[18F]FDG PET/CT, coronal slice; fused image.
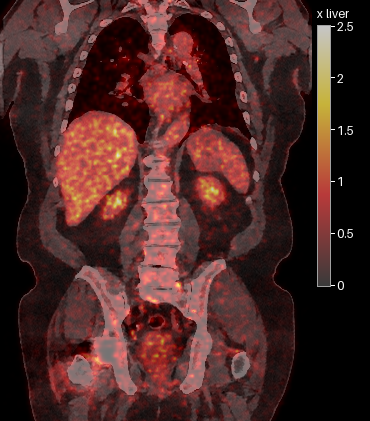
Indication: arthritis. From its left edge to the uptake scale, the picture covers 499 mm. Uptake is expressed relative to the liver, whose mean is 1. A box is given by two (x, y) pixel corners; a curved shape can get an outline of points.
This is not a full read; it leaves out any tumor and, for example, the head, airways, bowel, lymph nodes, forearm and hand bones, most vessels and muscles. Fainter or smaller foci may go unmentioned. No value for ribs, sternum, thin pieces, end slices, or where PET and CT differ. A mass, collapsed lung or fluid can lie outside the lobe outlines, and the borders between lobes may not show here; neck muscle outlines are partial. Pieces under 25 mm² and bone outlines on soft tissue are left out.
The plane lies in the middle of the trunk.
Left kidney (196, 175)-(223, 205): about 1.2 x liver. Right kidney, (103, 191)-(126, 216), about 1.4 x liver. The liver is at (58, 111)-(137, 225), mean uptake on this slice 1.1 times the whole liver's mean. The lower lobe of the left lung is at (182, 79)-(249, 139), about 0.2 x liver. The lower lobe of the right lung is at (67, 72)-(148, 141) and (124, 64)-(143, 79) and (115, 87)-(125, 95), about 0.2 x liver. The upper lobe of the left lung is at (169, 12)-(234, 83), about 0.2 x liver. Upper lobe of the right lung (82, 16)-(148, 78): about 0.2 x liver. The spleen is at (186, 126)-(249, 191), about 0.8 x liver. Left atrium, (148, 79)-(177, 104), about 0.9 x liver. The aorta is at (161, 119)-(188, 145) and (173, 31)-(192, 54), about 0.8 x liver. Pulmonary artery: (182, 55)-(194, 64). The left gluteus maximus is at (224, 397)-(252, 420) and (247, 372)-(260, 393), about 0.2 x liver. Right gluteus maximus, (69, 397)-(85, 420), about 0.2 x liver. Left gluteus medius (212, 270)-(259, 348): about 0.3 x liver. The right gluteus medius is at (53, 281)-(91, 361), about 0.2 x liver. The left gluteus minimus is at (216, 334)-(226, 346). Right gluteus minimus, (90, 310)-(102, 338), about 0.3 x liver. Left psoas muscle (178, 199)-(198, 258): about 0.2 x liver. The left iliopsoas muscle is at (196, 267)-(201, 273). The right psoas muscle is at (121, 204)-(143, 273), about 0.3 x liver. Right iliopsoas muscle: (100, 269)-(119, 291). Left iliac bone and ischium, outline (222, 259) (225, 262) (225, 269) (222, 269) (213, 277) (207, 292) (205, 328) (211, 337) (212, 344) (209, 354) (204, 360) (201, 385) (189, 393) (183, 393) (179, 386) (188, 374) (190, 346) (197, 329) (196, 322) (186, 316) (190, 306) (191, 281) (196, 279) (211, 262), about 0.4 x liver. Right pelvic bone, outline (82, 266) (90, 266) (96, 270) (102, 279) (106, 281) (104, 285) (110, 295) (116, 296) (119, 292) (121, 294) (125, 316) (120, 322) (120, 329) (126, 347) (126, 369) (130, 380) (135, 386) (133, 394) (127, 394) (120, 388) (112, 366) (101, 363) (94, 348) (94, 337) (100, 337) (103, 333) (104, 315) (100, 302) (91, 286) (78, 276) (75, 278), about 0.4 x liver. The sacrum is at (139, 285)-(189, 314) and (126, 304)-(128, 313), about 0.5 x liver. Left femur (232, 351)-(249, 378): about 0.1 x liver. The right femur is at (66, 355)-(92, 385) and (98, 347)-(104, 356), about 0.2 x liver. Left scapula, outline (231, 0) (256, 0) (252, 7) (251, 15) (259, 22) (260, 30) (252, 33) (247, 10) (242, 4), about 0.2 x liver. The right scapula is at outline (60, 0) (67, 0) (74, 5) (86, 1) (70, 10) (64, 33) (61, 31) (57, 34) (55, 24) (63, 18), about 0.3 x liver. The vertebrae (parts of 11 levels) are at (136, 0)-(176, 15) and (147, 17)-(166, 30) and (150, 30)-(165, 43) and (153, 44)-(163, 51) and (143, 156)-(164, 160) and (144, 161)-(168, 179) and (143, 179)-(173, 200) and (141, 202)-(179, 221) and (143, 226)-(179, 244) and (141, 247)-(176, 268) and (138, 267)-(177, 286), about 0.6 x liver. Right ribs: (122, 2)-(135, 11) and (141, 15)-(146, 21) and (100, 20)-(111, 25) and (88, 35)-(95, 41) and (80, 51)-(86, 59) and (73, 69)-(79, 76) and (68, 85)-(74, 93) and (65, 101)-(71, 110) and (61, 120)-(67, 131) and (54, 146)-(59, 156) and (53, 177)-(56, 186). Left ribs at (177, 0)-(188, 8) and (201, 11)-(211, 16) and (166, 14)-(170, 19) and (216, 22)-(223, 29) and (225, 37)-(231, 45) and (230, 55)-(236, 61) and (235, 72)-(240, 81) and (240, 92)-(246, 101) and (243, 112)-(248, 123) and (250, 139)-(256, 149) and (253, 171)-(258, 180) and (246, 197)-(250, 201).
On PET there is increased uptake at (211, 187)-(213, 190), in or next to the left kidney (up to 2.4 x liver). On PET there is increased uptake at (116, 199)-(119, 203), in or next to the right kidney (up to 2.3 x liver).